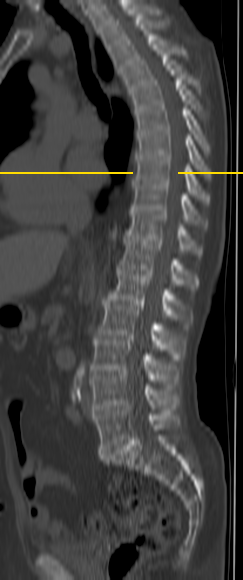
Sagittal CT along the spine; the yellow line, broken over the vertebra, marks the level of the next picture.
Level: T9.
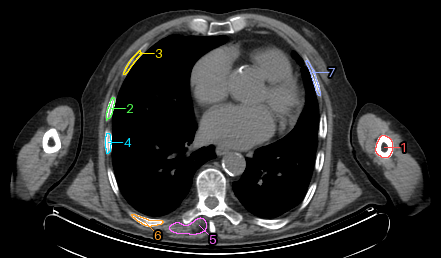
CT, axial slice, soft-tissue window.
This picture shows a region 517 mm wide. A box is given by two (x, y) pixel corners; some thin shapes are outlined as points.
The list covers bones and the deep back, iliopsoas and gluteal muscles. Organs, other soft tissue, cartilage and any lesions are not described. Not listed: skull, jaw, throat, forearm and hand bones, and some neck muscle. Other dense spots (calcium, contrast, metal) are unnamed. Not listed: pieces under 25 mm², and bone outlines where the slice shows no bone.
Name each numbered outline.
1: left humerus
2: right 6th rib
3: right 5th rib
4: right 7th rib
5: right deep back muscles
6: right 9th rib
7: left 5th rib
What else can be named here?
Part of T8: (210, 221)-(214, 231)
T9 vertebra: (183, 169)-(240, 224)
Left 6th rib: (319, 117)-(326, 137)
Left 7th rib: (316, 153)-(323, 171)
Left 8th rib: (301, 185)-(315, 208)
Left 9th rib: (255, 219)-(286, 228)
Right 8th rib: (108, 171)-(117, 194)
Sternum: (208, 21)-(233, 34)
Right humerus: (43, 129)-(60, 153)
Left deep back muscles: (216, 218)-(250, 235)